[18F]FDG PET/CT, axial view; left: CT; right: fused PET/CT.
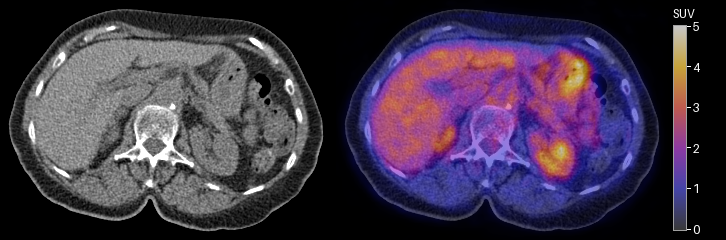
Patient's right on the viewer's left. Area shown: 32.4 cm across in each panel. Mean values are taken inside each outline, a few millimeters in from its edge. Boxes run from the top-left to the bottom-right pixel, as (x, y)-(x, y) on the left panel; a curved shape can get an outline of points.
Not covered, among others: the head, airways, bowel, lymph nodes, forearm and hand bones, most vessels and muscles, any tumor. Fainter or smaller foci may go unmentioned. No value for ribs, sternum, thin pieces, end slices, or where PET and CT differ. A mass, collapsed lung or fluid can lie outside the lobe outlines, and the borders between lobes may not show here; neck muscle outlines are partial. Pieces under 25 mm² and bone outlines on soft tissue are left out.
Abdomen.
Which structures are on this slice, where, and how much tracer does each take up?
Outlined structures:
Left adrenal gland: (190, 97)-(203, 112)
Right adrenal gland: (110, 108)-(126, 127)
Left kidney: (189, 127)-(237, 175); SUVmean about 3.2, above the liver
Right kidney: (109, 131)-(117, 141)
Liver: outline (130, 39) (222, 45) (239, 56) (243, 67) (222, 55) (213, 56) (200, 66) (189, 66) (185, 62) (141, 66) (139, 59) (133, 59) (122, 73) (103, 83) (104, 90) (122, 90) (119, 106) (109, 120) (91, 163) (82, 169) (59, 167) (44, 152) (36, 135) (36, 114) (47, 83) (79, 50) (106, 40) and (133, 79)-(142, 82); SUVmean about 2.5
Pancreas: outline (196, 80) (206, 83) (209, 101) (234, 135) (226, 135) (207, 118) (203, 110) (204, 96) (196, 87); SUVmean about 2.4, similar to the liver
Stomach: (210, 59)-(245, 116); SUVmean about 2.9; in or next to it: peak SUV 4.8 in this picture
Aorta: (155, 80)-(183, 106); SUVmean about 2.3, similar to the liver
Inferior vena cava: (121, 83)-(149, 106); SUVmean about 2.0, below the liver
Portal and splenic vein: (126, 71)-(146, 81)
Left deep back muscles: (160, 167)-(222, 212); SUVmean about 0.8
Right deep back muscles: (78, 165)-(145, 203); SUVmean about 0.9
Left psoas: (180, 131)-(186, 147)
Right psoas: (124, 127)-(131, 142)
Vertebrae (parts of two levels): (115, 105)-(192, 166) and (146, 179)-(152, 186); SUVmean about 1.6
Right ribs: (53, 53)-(63, 67) and (36, 82)-(42, 95) and (29, 123)-(34, 142) and (55, 167)-(69, 178)
Left ribs: (286, 80)-(292, 93) and (297, 110)-(302, 122) and (286, 154)-(294, 169) and (206, 184)-(219, 189) and (244, 187)-(262, 193)
Increased uptake in or close to the left kidney lies at (220, 145)-(229, 158); peak SUV 4.8 in this picture.